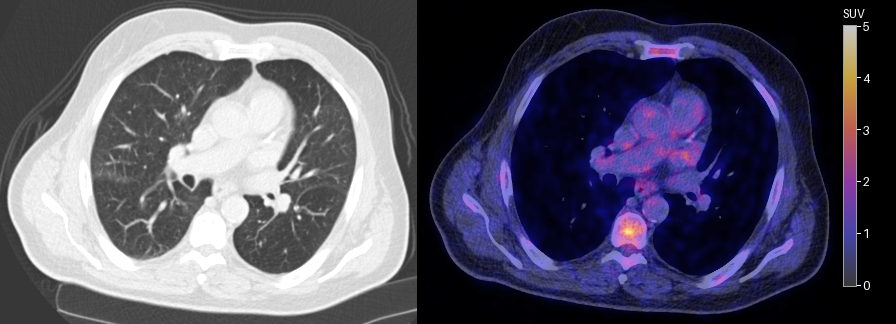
FDG PET/CT, axial slice (lung window); left: CT; right: fused PET/CT.
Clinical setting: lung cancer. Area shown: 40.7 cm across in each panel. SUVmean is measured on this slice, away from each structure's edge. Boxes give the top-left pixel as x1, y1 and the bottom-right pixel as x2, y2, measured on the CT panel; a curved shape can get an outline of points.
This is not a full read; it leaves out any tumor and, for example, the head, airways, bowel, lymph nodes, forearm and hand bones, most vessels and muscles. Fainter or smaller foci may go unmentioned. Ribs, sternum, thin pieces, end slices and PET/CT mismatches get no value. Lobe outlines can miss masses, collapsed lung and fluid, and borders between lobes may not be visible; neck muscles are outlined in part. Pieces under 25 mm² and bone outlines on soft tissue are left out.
Thoracic level.
[{"structure": "lower lobe of the left lung", "location": "x1=233 y1=186 x2=348 y2=273", "uptake": "mean SUV 0.3"}, {"structure": "lower lobe of the right lung", "location": "x1=93 y1=177 x2=212 y2=259", "uptake": "mean SUV 0.4"}, {"structure": "upper lobe of the left lung", "location": "x1=256 y1=58 x2=355 y2=194", "uptake": "mean SUV 0.3"}, {"structure": "upper lobe of the right lung", "location": "x1=90 y1=51 x2=252 y2=180", "uptake": "mean SUV 0.3"}, {"structure": "aorta", "location": "x1=212 y1=108 x2=247 y2=137 and x1=221 y1=195 x2=247 y2=222", "uptake": "mean SUV 1.3"}, {"structure": "pulmonary artery", "location": "x1=178 y1=145 x2=237 y2=173 and x1=279 y1=197 x2=287 y2=205", "uptake": "mean SUV 1.3"}, {"structure": "pulmonary trunk", "location": "x1=247 y1=88 x2=283 y2=131", "uptake": "mean SUV 1.2"}, {"structure": "left paraspinal muscles", "location": "x1=208 y1=267 x2=246 y2=292", "uptake": "mean SUV 0.8"}, {"structure": "right paraspinal muscles", "location": "x1=159 y1=262 x2=197 y2=287", "uptake": "mean SUV 0.9"}, {"structure": "left scapula", "location": "outline 368,240 371,243 364,252 350,258 333,275 319,280 331,272 348,252"}, {"structure": "right scapula", "location": "outline 44,193 54,200 63,211 67,220 67,230 73,240 99,262 99,267 94,265 71,241 66,231 63,217 44,203 42,199"}, {"structure": "sternum", "location": "x1=221 y1=41 x2=259 y2=58"}, {"structure": "vertebrae (parts of two levels)", "location": "x1=190 y1=212 x2=224 y2=248 and x1=179 y1=252 x2=224 y2=268 and x1=198 y1=274 x2=204 y2=282", "uptake": "mean SUV 2.6"}, {"structure": "right ribs", "location": "outline 116,78 118,78 117,87 110,95 106,107 101,112 97,122 93,124 96,109 101,104 105,92 and x1=79 y1=163 x2=90 y2=207 and outline 101,238 129,258 137,268 122,268 111,261 102,247"}, {"structure": "left ribs", "location": "x1=333 y1=80 x2=357 y2=120 and x1=345 y1=169 x2=361 y2=221 and outline 321,252 326,253 311,274 289,287 276,287 275,283 280,282 285,275 306,265"}]